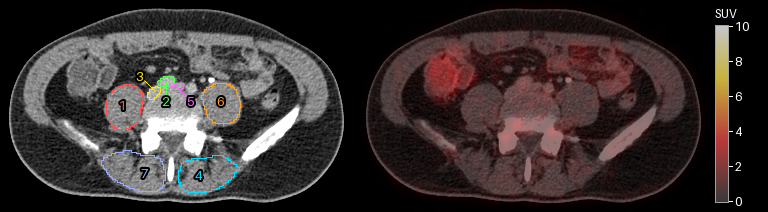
PET/CT with FDG, transverse slice; left: CT; right: fused PET/CT.
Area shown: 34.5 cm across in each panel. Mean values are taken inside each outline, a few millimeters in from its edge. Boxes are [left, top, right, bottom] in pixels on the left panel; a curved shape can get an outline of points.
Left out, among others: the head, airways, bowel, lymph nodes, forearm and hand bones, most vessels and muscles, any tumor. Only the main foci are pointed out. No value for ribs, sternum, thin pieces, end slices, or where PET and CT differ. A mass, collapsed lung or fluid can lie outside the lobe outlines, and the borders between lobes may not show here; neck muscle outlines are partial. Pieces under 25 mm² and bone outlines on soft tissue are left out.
Level of the iliac crests.
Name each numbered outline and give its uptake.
1: right psoas muscle, mean SUV 0.7
2: right iliac artery
3: right common iliac vein
4: left paraspinal muscles, mean SUV 0.7
5: left common iliac vein
6: left psoas muscle, mean SUV 0.7
7: right paraspinal muscles, mean SUV 0.6
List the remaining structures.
Left common iliac artery: [186, 83, 197, 92]
Left iliac bone: outline 295,106 299,107 296,119 280,137 253,159 246,162 241,159 249,144; mean SUV 1.0
Right iliac bone: [61, 120, 97, 149]
Vertebrae (parts of two levels): [141, 115, 220, 154] and [151, 143, 157, 149] and [184, 143, 193, 151] and [167, 158, 173, 179]; mean SUV 1.4